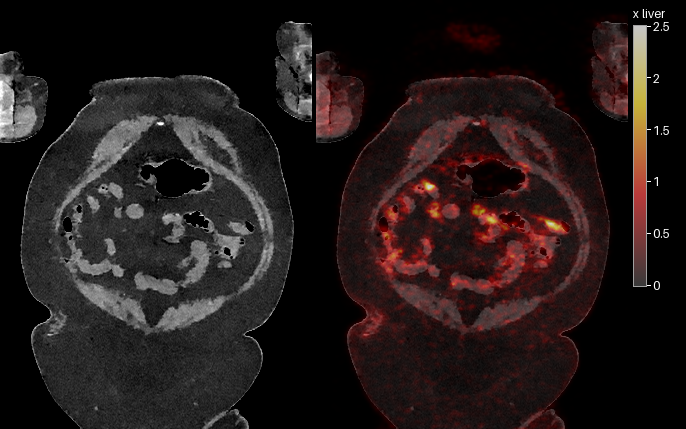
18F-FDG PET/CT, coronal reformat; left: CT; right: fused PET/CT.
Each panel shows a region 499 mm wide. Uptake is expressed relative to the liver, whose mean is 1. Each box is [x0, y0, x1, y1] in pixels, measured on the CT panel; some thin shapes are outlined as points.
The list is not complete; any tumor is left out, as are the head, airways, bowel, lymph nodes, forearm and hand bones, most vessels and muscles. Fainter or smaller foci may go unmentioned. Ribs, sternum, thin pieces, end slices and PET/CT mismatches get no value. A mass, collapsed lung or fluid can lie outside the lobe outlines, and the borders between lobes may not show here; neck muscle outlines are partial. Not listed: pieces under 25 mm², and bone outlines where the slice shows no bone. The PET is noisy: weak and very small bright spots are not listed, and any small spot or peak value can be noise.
The plane lies in the front part of the trunk.
Liver at [144, 154, 148, 157]. Stomach with its contents, [138, 158, 211, 195], about 0.1 x liver.